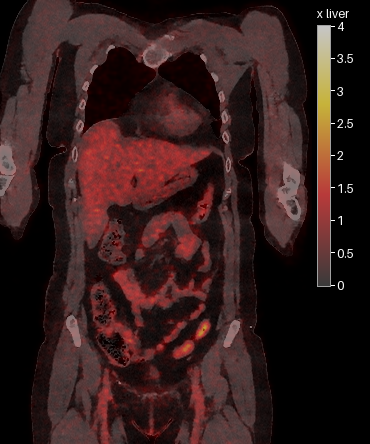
FDG PET/CT, coronal view; PET fused with CT.
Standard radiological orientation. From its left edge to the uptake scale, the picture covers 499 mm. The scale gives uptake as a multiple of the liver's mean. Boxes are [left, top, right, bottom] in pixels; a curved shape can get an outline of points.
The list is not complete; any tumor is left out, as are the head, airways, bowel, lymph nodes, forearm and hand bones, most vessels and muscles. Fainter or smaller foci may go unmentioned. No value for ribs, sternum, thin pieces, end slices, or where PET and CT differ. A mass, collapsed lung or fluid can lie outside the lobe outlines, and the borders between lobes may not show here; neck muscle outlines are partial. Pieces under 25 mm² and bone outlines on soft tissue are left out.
The plane lies in the front part of the trunk.
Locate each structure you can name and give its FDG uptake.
| Structure | Location | Uptake |
|---|---|---|
| liver | [79, 119, 207, 247] | mean uptake on this slice 1.0 times the whole liver's mean |
| right middle lobe | [84, 85, 137, 129] | mean uptake 0.2 times the liver's |
| left upper lobe | outline 186,53 197,55 203,61 207,73 212,78 215,92 218,96 218,119 220,121 218,134 215,133 211,125 212,121 216,119 210,109 200,102 195,95 159,72 161,65 172,63 180,55 | mean uptake 0.2 times the liver's |
| right upper lobe | [91, 48, 153, 88] | mean uptake 0.2 times the liver's |
| stomach | outline 187,166 191,166 197,171 195,180 190,185 178,189 148,208 135,207 136,198 150,194 154,190 159,191 170,188 175,183 180,171 | mean uptake 0.7 times the liver's |
| myocardium | [191, 111, 201, 124] | - |
| right ventricle | [157, 95, 195, 135] | mean uptake 0.6 times the liver's |
| left external iliac or femoral artery | [194, 365, 199, 383] | - |
| right external iliac or femoral artery | [100, 368, 107, 394] | - |
| left external iliac or femoral vein | [190, 373, 198, 394] | - |
| right femoral vein | [104, 380, 109, 395] | - |
| left gluteus minimus | [232, 339, 236, 345] | - |
| right gluteus minimus | [68, 339, 69, 344] | - |
| left iliopsoas | [200, 335, 220, 395] and [223, 331, 225, 344] | mean uptake 0.3 times the liver's |
| right iliopsoas | [80, 343, 101, 393] | mean uptake 0.3 times the liver's |
| left ilium | [223, 320, 239, 347] | mean uptake 0.4 times the liver's |
| right ilium | [66, 314, 81, 345] | mean uptake 0.4 times the liver's |
| left humerus | [277, 160, 299, 197] | mean uptake 0.3 times the liver's |
| right humerus | [0, 141, 15, 174] | mean uptake 0.2 times the liver's |
| sternum | [143, 44, 167, 68] | - |
| right ribs | [106, 45, 114, 53] and [90, 65, 96, 73] and [82, 81, 88, 90] and [79, 99, 84, 109] and [76, 121, 82, 132] and [72, 148, 76, 160] | - |
| left ribs | [200, 54, 206, 62] and [211, 73, 217, 80] and [218, 91, 224, 102] and [222, 110, 227, 122] and [222, 131, 228, 143] and [226, 158, 229, 170] and [225, 189, 229, 193] | - |
There is also increased uptake at [199, 325, 206, 335] (peak uptake 2.5 times the liver's mean), outside the named organs.